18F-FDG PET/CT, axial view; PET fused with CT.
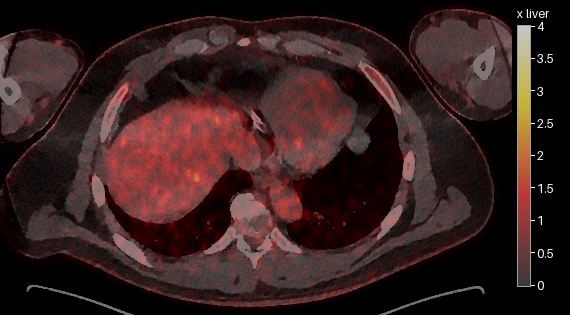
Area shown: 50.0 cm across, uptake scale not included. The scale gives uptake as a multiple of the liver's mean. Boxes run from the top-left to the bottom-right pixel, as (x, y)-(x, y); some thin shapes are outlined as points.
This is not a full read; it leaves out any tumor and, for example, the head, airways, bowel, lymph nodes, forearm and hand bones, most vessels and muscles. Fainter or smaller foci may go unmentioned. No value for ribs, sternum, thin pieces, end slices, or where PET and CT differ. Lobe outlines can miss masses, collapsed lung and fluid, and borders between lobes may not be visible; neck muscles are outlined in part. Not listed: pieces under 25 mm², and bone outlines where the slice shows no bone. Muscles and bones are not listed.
Level of the lung bases and upper abdomen.
| Structure | Location | Uptake |
|---|---|---|
| liver | (104, 102)-(244, 224) | here 1.0 times the whole liver's mean |
| left lower lobe | (287, 139)-(403, 248) | mean uptake 0.2 times the liver's |
| right lower lobe | outline (233, 169) (248, 172) (251, 184) (229, 198) (229, 220) (225, 231) (208, 247) (194, 253) (169, 256) (138, 242) (118, 224) (107, 204) (106, 198) (118, 211) (141, 225) (168, 228) (185, 220) (201, 206) (226, 172) | mean uptake 0.3 times the liver's |
| left upper lobe | (371, 99)-(398, 138) | - |
| myocardium | (274, 93)-(356, 171) | mean uptake 0.6 times the liver's |
| left ventricle | (289, 138)-(310, 155) | - |
| right ventricle | (255, 67)-(337, 132) | mean uptake 0.5 times the liver's |
| aorta | (269, 185)-(301, 220) | mean uptake 0.9 times the liver's |
| inferior vena cava | (230, 135)-(260, 168) | mean uptake 0.8 times the liver's |